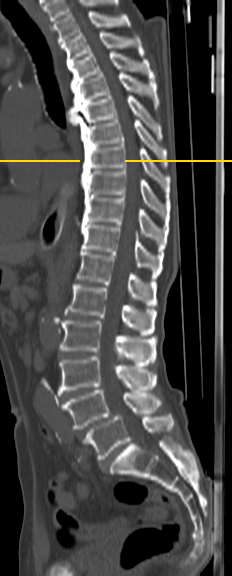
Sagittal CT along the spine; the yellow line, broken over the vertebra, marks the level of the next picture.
Level: T8.
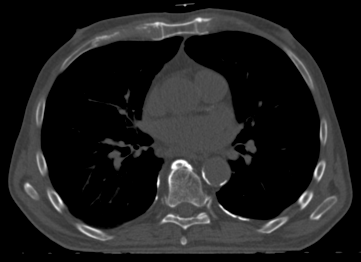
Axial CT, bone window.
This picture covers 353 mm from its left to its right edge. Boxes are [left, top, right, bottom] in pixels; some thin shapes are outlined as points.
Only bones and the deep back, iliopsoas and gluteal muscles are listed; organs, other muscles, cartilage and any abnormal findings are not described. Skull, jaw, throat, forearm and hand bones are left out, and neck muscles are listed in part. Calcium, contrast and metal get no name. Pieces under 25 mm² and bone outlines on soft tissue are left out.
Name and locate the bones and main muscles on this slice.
Labeled structures:
Part of T7: [181, 236, 186, 243]
T8: [167, 159, 205, 208] and [160, 213, 209, 228]
Sternum: [160, 19, 196, 37]
Left scapula: [310, 196, 336, 219]
Right scapula: [24, 183, 38, 199]
Left paraspinal muscles: [190, 227, 240, 242]
Right paraspinal muscles: [135, 226, 179, 242]
Right ribs: outline 106,35 108,38 104,38 97,45 81,52 60,71 63,62 72,53 98,36 and [36, 99, 43, 126] and [36, 152, 46, 175] and [47, 190, 63, 212] and [76, 224, 112, 240]
Left ribs: [286, 50, 313, 89] and [320, 119, 326, 145] and [314, 161, 325, 182] and [298, 192, 311, 209] and [206, 198, 214, 215] and [257, 218, 286, 232]